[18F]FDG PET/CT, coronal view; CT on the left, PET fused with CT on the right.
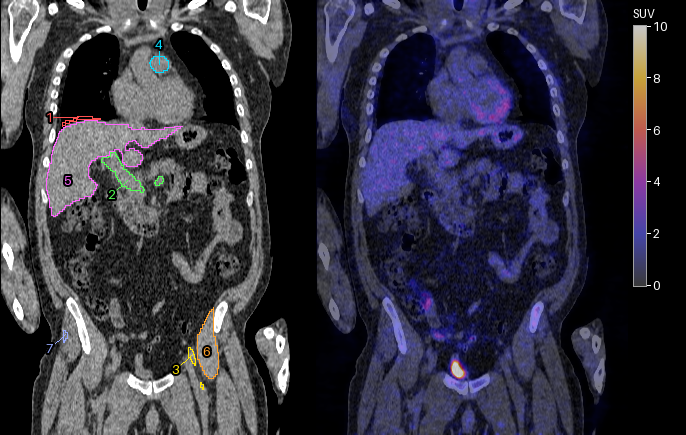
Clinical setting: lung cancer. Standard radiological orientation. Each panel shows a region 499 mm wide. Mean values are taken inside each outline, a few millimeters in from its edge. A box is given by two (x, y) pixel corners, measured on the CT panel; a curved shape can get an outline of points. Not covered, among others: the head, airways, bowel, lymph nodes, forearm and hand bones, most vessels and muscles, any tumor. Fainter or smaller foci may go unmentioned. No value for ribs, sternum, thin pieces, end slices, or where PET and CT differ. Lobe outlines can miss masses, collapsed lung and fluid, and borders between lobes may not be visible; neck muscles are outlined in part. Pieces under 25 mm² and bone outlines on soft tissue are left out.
The plane lies in the middle of the trunk.
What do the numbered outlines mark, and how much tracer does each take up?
1: right lower lobe
2: portal and splenic vein, SUVmean about 1.2
3: left iliac or femoral artery
4: pulmonary artery, SUVmean about 1.2
5: liver, SUVmean about 1.9
6: left iliopsoas, SUVmean about 0.8
7: right gluteus medius
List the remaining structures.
Urinary bladder: (135, 366)-(151, 380); peak over SUV 10, where the scale ends
Left lower lobe: (206, 116)-(237, 128)
Right middle lobe: (61, 77)-(114, 121); SUVmean about 0.4
Left upper lobe: (171, 32)-(234, 115); SUVmean about 0.3
Right upper lobe: (68, 34)-(118, 78); SUVmean about 0.5
Pancreas: (122, 189)-(147, 218) and (147, 157)-(178, 175); SUVmean about 1.1
Stomach: (173, 126)-(206, 147); SUVmean about 1.8
Left thyroid lobe: (139, 7)-(148, 18)
Myocardium: outline (167, 75) (180, 77) (194, 96) (193, 111) (190, 117) (180, 123) (161, 123) (154, 117) (153, 109) (163, 118) (177, 118) (186, 110) (188, 99) (182, 90) (174, 83) (160, 81) (162, 77); SUVmean about 2.5
Right atrium: (112, 71)-(150, 119); SUVmean about 1.1
Left ventricle: (148, 81)-(187, 117); SUVmean about 1.8
Aorta: (130, 47)-(156, 87); SUVmean about 1.4
Right external iliac or femoral artery: (110, 345)-(115, 355)
Left external iliac or femoral vein: (183, 356)-(198, 387); SUVmean about 0.7
Right external iliac or femoral vein: (112, 352)-(120, 372); SUVmean about 0.9
Inferior vena cava: (129, 120)-(142, 128); SUVmean about 1.1
Left gluteus minimus: (222, 319)-(226, 325)
Right gluteus minimus: (68, 317)-(78, 351); SUVmean about 1.0
Right iliopsoas: (82, 317)-(107, 389); SUVmean about 0.7
Left ilium: (214, 302)-(226, 333); SUVmean about 2.6
Left pubic bone: (153, 373)-(172, 393); SUVmean about 2.0
Right ilium: outline (69, 296) (78, 307) (86, 330) (89, 343) (87, 353) (82, 348) (82, 341) (77, 331) (77, 322) (66, 305) (66, 300); SUVmean about 1.7
Right pubic bone: (127, 375)-(151, 395); SUVmean about 2.1
Left clavicle: (188, 0)-(204, 8) and (151, 21)-(154, 25); SUVmean about 0.6
Right clavicle: (67, 0)-(82, 8) and (126, 21)-(128, 25); SUVmean about 0.7
Left humerus: (243, 0)-(270, 23); SUVmean about 1.0
Right humerus: (8, 0)-(38, 63); SUVmean about 0.9
Left scapula: (225, 2)-(234, 10)
Right scapula: (48, 4)-(56, 14)
Right ribs: (96, 26)-(109, 33) and (80, 34)-(90, 40) and (63, 49)-(71, 57) and (56, 64)-(64, 70) and (53, 77)-(59, 83) and (51, 90)-(57, 98) and (51, 103)-(56, 113) and (49, 129)-(54, 141) and (43, 157)-(48, 166) and (41, 189)-(47, 201)
Left ribs: (171, 24)-(182, 29) and (191, 28)-(201, 35) and (211, 45)-(218, 51) and (222, 60)-(229, 68) and (230, 75)-(236, 83) and (235, 88)-(240, 96) and (237, 105)-(243, 115) and (241, 131)-(246, 141) and (247, 159)-(250, 168) and (247, 191)-(251, 201)